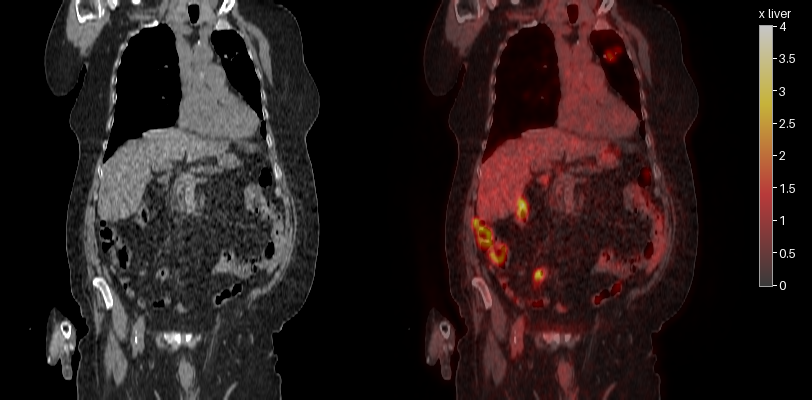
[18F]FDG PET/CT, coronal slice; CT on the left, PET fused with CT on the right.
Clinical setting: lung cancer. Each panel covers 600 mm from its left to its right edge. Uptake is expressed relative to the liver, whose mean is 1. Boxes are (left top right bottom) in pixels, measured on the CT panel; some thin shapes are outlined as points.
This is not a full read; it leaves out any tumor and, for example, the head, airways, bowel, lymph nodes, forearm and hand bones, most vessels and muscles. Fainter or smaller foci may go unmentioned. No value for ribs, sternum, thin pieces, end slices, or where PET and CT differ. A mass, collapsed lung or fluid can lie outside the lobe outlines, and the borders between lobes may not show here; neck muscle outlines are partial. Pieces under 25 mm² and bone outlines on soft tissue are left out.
The plane lies in the middle of the trunk.
Liver (97 128 228 221): here 1.0 times the whole liver's mean. The right lower lobe is at outline 116,109 120,109 121,112 130,112 131,116 140,116 141,119 170,119 173,124 168,124 167,127 148,127 147,130 141,130 137,136 128,136 127,140 123,140 122,143 114,147 113,152 104,161 108,141 114,127, mean uptake 0.3 times the liver's. The right middle lobe is at (116 81 180 121), mean uptake 0.2 times the liver's. Left upper lobe, outline 213,31 236,31 240,40 243,41 244,49 252,62 253,71 259,84 261,118 256,109 250,105 245,94 241,93 234,83 231,83 223,65 222,56 212,43 and (261 122 266 136), mean uptake 0.2 times the liver's. Right upper lobe, (117 25 178 90), mean uptake 0.2 times the liver's. The pancreas is at (171 175 186 211) and (185 166 222 174), mean uptake 0.6 times the liver's. The stomach is at (218 153 239 168), mean uptake 0.9 times the liver's. Left thyroid lobe at (198 0 209 24). The right thyroid lobe is at (176 0 188 21), mean uptake 0.7 times the liver's. The myocardium is at (211 100 258 140), mean uptake 0.6 times the liver's. The right atrium is at (177 94 203 130), mean uptake 0.8 times the liver's. The left ventricle is at (226 106 253 133), mean uptake 0.7 times the liver's. The right ventricle is at (198 112 222 136), mean uptake 0.8 times the liver's. Aorta (191 44 212 105): mean uptake 0.8 times the liver's. Right external iliac or femoral artery: (130 319 142 352). Right external iliac or femoral vein at (138 325 144 349). The portal and splenic vein is at (182 175 206 183) and (153 162 172 171). The pulmonary artery is at (205 66 235 102), mean uptake 0.9 times the liver's. The right iliopsoas is at (112 300 127 340), mean uptake 0.5 times the liver's. Left pubic bone near the pubic tubercle at (186 334 190 343). Right ilium, (93 278 112 305), mean uptake 0.7 times the liver's. Right pubic bone near the pubic tubercle at (164 334 179 343). The left clavicle is at (220 0 233 15). Right clavicle: (133 0 139 2). Right humerus (76 0 102 21): mean uptake 0.2 times the liver's. Right scapula: (108 0 115 8). Right ribs at (145 22 156 27) and (112 78 116 83) and (113 94 115 102) and (109 116 113 127) and (103 141 107 149) and (98 169 101 177). Left ribs: (248 50 252 58) and (261 91 264 99) and (262 109 266 118) and (267 134 271 146).
Focal uptake in the left lung field, in or next to the left upper lobe, at (227 50 234 58): peak uptake 1.8 times the liver's mean.
There is increased uptake outside the named organs at (111 253 124 261), (156 272 163 280) and (124 247 126 249) (highest among them: peak uptake 2.9 times the liver's mean). Uptake is also increased at (94 219 113 246) and (138 197 147 218) (highest among them: peak uptake 3.4 times the liver's mean).